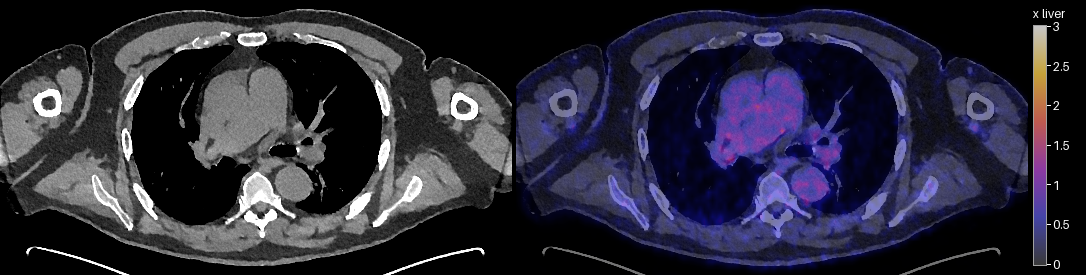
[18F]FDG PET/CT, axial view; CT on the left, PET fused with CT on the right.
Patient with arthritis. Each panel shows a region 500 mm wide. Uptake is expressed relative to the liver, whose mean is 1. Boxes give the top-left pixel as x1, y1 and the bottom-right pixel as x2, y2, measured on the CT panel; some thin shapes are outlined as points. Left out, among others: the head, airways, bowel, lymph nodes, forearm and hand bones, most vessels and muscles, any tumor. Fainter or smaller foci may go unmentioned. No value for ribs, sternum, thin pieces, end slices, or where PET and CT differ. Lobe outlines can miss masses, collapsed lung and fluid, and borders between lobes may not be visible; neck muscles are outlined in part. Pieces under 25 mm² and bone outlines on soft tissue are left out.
Thoracic level.
Left lower lobe, x1=296 y1=161 x2=366 y2=214, mean uptake 0.2 times the liver's. Right lower lobe, x1=170 y1=165 x2=249 y2=224, mean uptake 0.3 times the liver's. Left upper lobe x1=256 y1=41 x2=381 y2=183: mean uptake 0.2 times the liver's. The right upper lobe is at x1=130 y1=44 x2=232 y2=215, mean uptake 0.2 times the liver's. Aorta x1=206 y1=78 x2=246 y2=117 and x1=276 y1=165 x2=312 y2=201: mean uptake 0.8 times the liver's. The pulmonary artery is at x1=206 y1=68 x2=283 y2=158 and x1=309 y1=147 x2=322 y2=159, mean uptake 0.8 times the liver's. Left deep back muscles, x1=268 y1=219 x2=307 y2=240, mean uptake 0.4 times the liver's. Right deep back muscles, x1=221 y1=222 x2=257 y2=241, mean uptake 0.4 times the liver's. Left humerus, x1=451 y1=93 x2=478 y2=120, mean uptake 0.2 times the liver's. Right humerus, x1=32 y1=89 x2=60 y2=117, mean uptake 0.2 times the liver's. Left scapula outline 414,178 420,178 423,184 417,197 407,203 399,204 383,223 376,226 375,222 382,213 387,212 404,197 408,185: mean uptake 0.6 times the liver's. Right scapula, outline 93,176 97,176 103,189 117,201 120,209 128,216 131,222 129,229 111,207 96,198, mean uptake 0.6 times the liver's. Sternum: x1=238 y1=32 x2=266 y2=45. The vertebrae (parts of two levels) are at x1=242 y1=173 x2=275 y2=206 and x1=265 y1=208 x2=275 y2=217 and x1=245 y1=210 x2=257 y2=218 and x1=245 y1=215 x2=275 y2=231, mean uptake 0.5 times the liver's. The right ribs are at x1=175 y1=37 x2=197 y2=52 and x1=124 y1=77 x2=142 y2=110 and x1=123 y1=130 x2=131 y2=159 and x1=134 y1=184 x2=157 y2=220 and x1=225 y1=198 x2=245 y2=223. Left ribs at x1=315 y1=37 x2=345 y2=52 and x1=375 y1=80 x2=388 y2=115 and x1=378 y1=140 x2=388 y2=170 and x1=346 y1=194 x2=368 y2=218 and x1=275 y1=197 x2=295 y2=216.